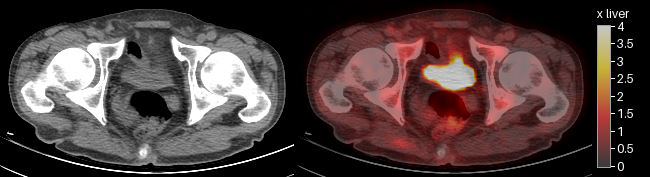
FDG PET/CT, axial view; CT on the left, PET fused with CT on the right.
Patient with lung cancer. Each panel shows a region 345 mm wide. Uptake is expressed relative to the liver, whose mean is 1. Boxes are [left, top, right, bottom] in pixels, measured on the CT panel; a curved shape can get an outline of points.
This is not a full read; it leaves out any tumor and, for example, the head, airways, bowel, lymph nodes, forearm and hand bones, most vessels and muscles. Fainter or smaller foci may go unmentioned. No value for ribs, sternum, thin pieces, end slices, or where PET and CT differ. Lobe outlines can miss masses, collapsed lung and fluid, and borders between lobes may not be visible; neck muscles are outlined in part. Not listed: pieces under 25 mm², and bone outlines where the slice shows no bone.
Pelvic level.
Outlined structures:
Urinary bladder: [122, 59, 167, 79]; peak above 4 times the liver's mean, the top of the scale
Left femoral artery: [206, 31, 215, 39]
Right external iliac or femoral artery: [86, 27, 94, 35]
Left femoral vein: [196, 34, 206, 43]
Right external iliac or femoral vein: [95, 31, 104, 39]
Left gluteus maximus: [161, 125, 252, 155]; mean uptake 0.5 times the liver's
Right gluteus maximus: [38, 114, 128, 156]; mean uptake 0.7 times the liver's
Left iliopsoas: [216, 36, 243, 52]; mean uptake 0.5 times the liver's
Right iliopsoas: [54, 30, 85, 44]; mean uptake 0.5 times the liver's
Left hip bone around the acetabulum: outline 172,38 185,45 202,46 210,50 202,61 196,63 195,79 200,87 212,89 226,99 191,124 188,124 192,110 188,67 176,56; mean uptake 1.0 times the liver's
Right hip bone around the acetabulum: outline 123,39 120,55 107,65 101,99 105,120 103,124 86,108 73,102 67,94 93,83 100,73 98,60 87,50 90,44 114,44; mean uptake 1.0 times the liver's
Coccyx or lowest sacrum: [139, 147, 146, 156]
Left femur: [201, 51, 270, 121]; mean uptake 0.3 times the liver's
Right femur: [21, 48, 95, 112]; mean uptake 0.5 times the liver's
On PET there is increased uptake at [125, 54, 177, 90], in or next to the urinary bladder (peak above 4 times the liver's mean, the top of the scale).